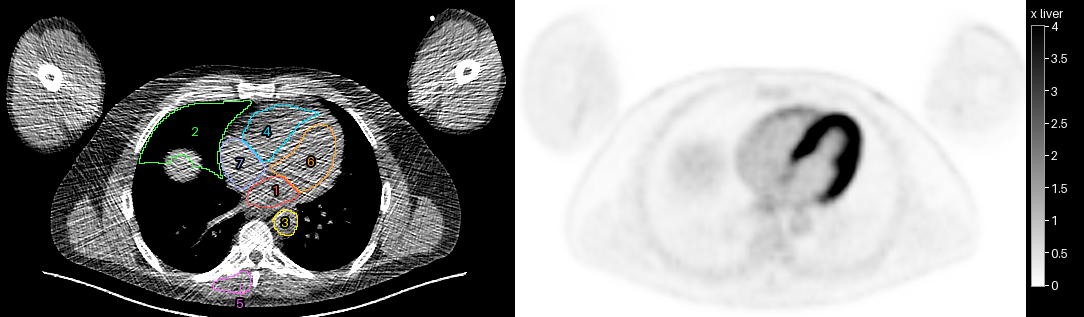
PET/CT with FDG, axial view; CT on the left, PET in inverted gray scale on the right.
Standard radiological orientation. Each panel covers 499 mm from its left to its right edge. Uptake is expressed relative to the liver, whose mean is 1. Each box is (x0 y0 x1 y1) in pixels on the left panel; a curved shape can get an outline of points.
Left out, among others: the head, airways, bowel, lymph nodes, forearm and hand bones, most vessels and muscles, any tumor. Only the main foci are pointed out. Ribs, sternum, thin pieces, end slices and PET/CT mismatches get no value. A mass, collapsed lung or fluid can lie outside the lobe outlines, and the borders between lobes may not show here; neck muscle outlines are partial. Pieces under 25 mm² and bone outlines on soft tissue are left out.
The slice passes through the chest.
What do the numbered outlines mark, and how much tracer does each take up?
1: left atrium, mean uptake 1.0 times the liver's
2: right middle lobe, mean uptake 0.2 times the liver's
3: aorta, mean uptake 0.9 times the liver's
4: right ventricle, mean uptake 1.2 times the liver's
5: right deep back muscles, mean uptake 0.3 times the liver's
6: left ventricle, mean uptake 1.6 times the liver's
7: right atrium, mean uptake 0.9 times the liver's
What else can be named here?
Left lower lobe: (284 193 379 271); mean uptake 0.3 times the liver's
Right lower lobe: (132 163 243 272); mean uptake 0.3 times the liver's
Left upper lobe: (320 101 380 201); mean uptake 0.2 times the liver's
Myocardium: outline 319,114 333,119 343,131 343,161 338,175 327,189 310,198 302,198 299,193 318,185 333,167 336,156 333,130 327,124 313,124 304,131 292,152 272,164 271,159 300,124; above 4 times the liver's mean, the top of the scale
Left deep back muscles: (260 271 304 293); mean uptake 0.3 times the liver's
Left humerus: (455 59 480 84); mean uptake 0.3 times the liver's
Right humerus: (38 64 62 91); mean uptake 0.2 times the liver's
Sternum: (237 83 275 98)
Vertebrae (parts of two levels): (228 221 286 275) and (253 271 258 286); mean uptake 0.8 times the liver's
Right ribs: (136 107 169 147) and (122 190 132 218) and (136 239 161 270) and outline 235,246 238,248 238,255 223,274 209,280 197,281 193,278 197,274 217,267
Left ribs: (348 108 375 144) and (380 182 390 210) and (350 242 375 273) and outline 274,248 299,267 309,271 312,277 299,277 290,273 274,254